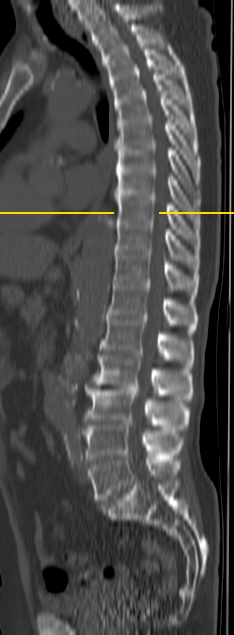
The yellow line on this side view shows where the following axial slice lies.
The slice is at T9.
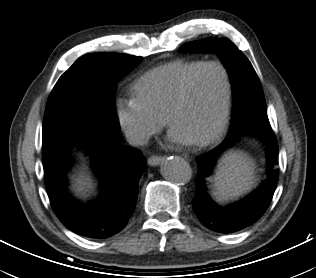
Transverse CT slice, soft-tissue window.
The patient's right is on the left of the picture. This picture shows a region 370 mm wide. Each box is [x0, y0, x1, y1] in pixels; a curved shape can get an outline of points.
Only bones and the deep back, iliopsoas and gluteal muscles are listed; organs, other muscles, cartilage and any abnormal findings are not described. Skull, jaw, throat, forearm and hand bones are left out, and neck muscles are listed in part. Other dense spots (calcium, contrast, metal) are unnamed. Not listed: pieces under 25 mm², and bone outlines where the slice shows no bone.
The part of T8 is at [161, 236, 165, 249]. The T9 vertebra is at [142, 181, 189, 233]. The left 5th rib is at [244, 47, 261, 78]. Left 6th rib: [268, 106, 277, 132]. The left 7th rib is at [279, 152, 286, 172]. The left 8th rib is at [272, 186, 282, 208]. Left 9th rib at [217, 232, 248, 243]. The right 5th rib is at outline 61,58 64,60 67,68 61,73 50,90 48,90 49,82. Right 6th rib at [35, 124, 40, 150]. Right 7th rib: [36, 162, 42, 179]. Right 8th rib at [39, 189, 48, 207]. Right 9th rib: outline 67,231 86,241 103,245 96,248 84,247 71,239 66,234 65,232. The sternum is at [140, 37, 175, 55]. Left deep back muscles at [168, 233, 209, 251]. Right deep back muscles: [118, 232, 158, 252].